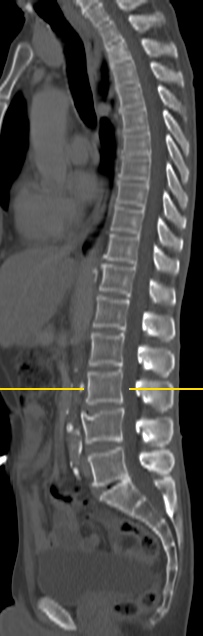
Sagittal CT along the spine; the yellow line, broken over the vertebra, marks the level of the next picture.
The line runs through the body of L3.
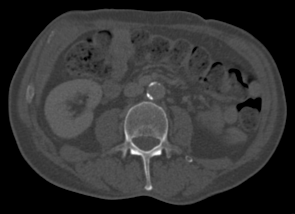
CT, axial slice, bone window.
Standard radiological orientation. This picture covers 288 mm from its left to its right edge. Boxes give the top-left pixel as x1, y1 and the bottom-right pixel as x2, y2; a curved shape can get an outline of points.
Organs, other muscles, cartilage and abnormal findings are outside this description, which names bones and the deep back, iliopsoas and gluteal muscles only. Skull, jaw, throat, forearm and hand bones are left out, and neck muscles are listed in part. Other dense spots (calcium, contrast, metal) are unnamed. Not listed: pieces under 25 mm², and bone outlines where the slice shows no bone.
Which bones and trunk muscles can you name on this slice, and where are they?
[{"structure": "L3 vertebra", "location": "outline 144,101 163,109 167,119 167,143 192,159 188,162 176,151 167,157 164,149 150,157 150,189 145,189 147,178 140,155 131,154 129,149 124,155 121,149 111,151 125,141 124,121 128,110"}, {"structure": "right 11th rib", "location": "x1=27 y1=86 x2=33 y2=100"}, {"structure": "left deep back muscles", "location": "x1=153 y1=158 x2=210 y2=194"}, {"structure": "right deep back muscles", "location": "x1=81 y1=158 x2=143 y2=191"}, {"structure": "left psoas", "location": "x1=173 y1=107 x2=190 y2=146"}, {"structure": "right psoas", "location": "x1=95 y1=109 x2=120 y2=145"}]